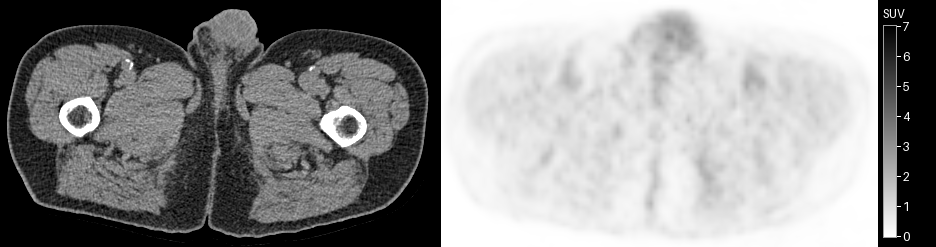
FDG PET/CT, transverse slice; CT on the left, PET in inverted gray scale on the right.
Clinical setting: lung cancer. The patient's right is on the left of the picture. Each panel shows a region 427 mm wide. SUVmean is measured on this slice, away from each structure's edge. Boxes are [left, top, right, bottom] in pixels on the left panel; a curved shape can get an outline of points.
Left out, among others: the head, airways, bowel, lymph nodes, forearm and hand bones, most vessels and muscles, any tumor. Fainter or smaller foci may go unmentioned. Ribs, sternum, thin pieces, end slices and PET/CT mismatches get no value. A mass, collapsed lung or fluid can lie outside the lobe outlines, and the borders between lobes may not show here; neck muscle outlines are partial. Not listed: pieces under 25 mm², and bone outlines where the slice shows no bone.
Level of the upper thighs, below the pelvic bones.
| Structure | Location | Uptake |
|---|---|---|
| left gluteus maximus | [256, 163, 359, 219] | mean SUV 0.8 |
| right gluteus maximus | [62, 149, 161, 208] | mean SUV 0.7 |
| left femur | [320, 106, 366, 146] | mean SUV 0.9 |
| right femur | [59, 97, 99, 136] | mean SUV 0.9 |